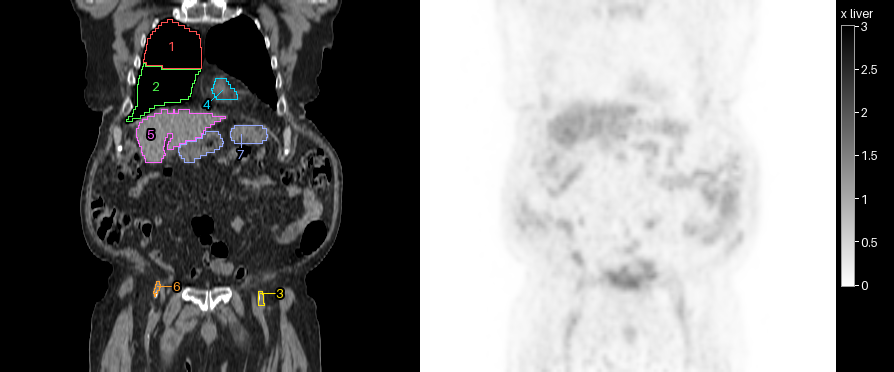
18F-FDG PET/CT, coronal view; left: CT; right: PET, darker meaning more uptake.
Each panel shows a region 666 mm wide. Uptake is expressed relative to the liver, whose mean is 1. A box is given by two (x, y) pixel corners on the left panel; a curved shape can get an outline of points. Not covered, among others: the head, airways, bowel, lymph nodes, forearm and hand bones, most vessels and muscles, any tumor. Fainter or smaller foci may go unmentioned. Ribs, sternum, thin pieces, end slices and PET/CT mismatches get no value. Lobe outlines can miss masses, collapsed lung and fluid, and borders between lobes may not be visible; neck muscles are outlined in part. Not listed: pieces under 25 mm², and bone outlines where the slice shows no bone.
The plane lies in the front part of the trunk.
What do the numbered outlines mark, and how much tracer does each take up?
1: right upper lobe, mean uptake 0.2 times the liver's
2: right middle lobe, mean uptake 0.2 times the liver's
3: left femoral artery
4: right ventricle
5: liver, mean uptake on this slice 0.8 times the whole liver's mean
6: right femoral artery
7: stomach, mean uptake 0.5 times the liver's
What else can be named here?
Left upper lobe: (206, 19)-(276, 105); mean uptake 0.1 times the liver's
Left femoral vein: (252, 297)-(255, 305)
Right femoral vein: (160, 288)-(164, 302)
Left pubic bone: (209, 291)-(230, 308); mean uptake 0.4 times the liver's
Right pubic bone: (182, 291)-(207, 312); mean uptake 0.3 times the liver's
Left clavicle: (214, 0)-(225, 5)
Right clavicle: (181, 0)-(193, 5)
Left humerus: (310, 0)-(325, 2)
Sternum: (184, 0)-(225, 21)
Right ribs: (153, 19)-(157, 27) and (141, 34)-(145, 46) and (134, 56)-(139, 68) and (128, 72)-(134, 83) and (122, 100)-(131, 112)
Left ribs: (255, 19)-(259, 27) and (265, 38)-(268, 46) and (271, 56)-(276, 68) and (276, 75)-(280, 90) and (277, 97)-(285, 112)